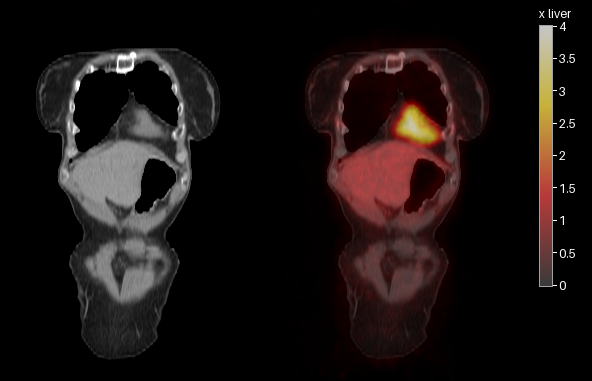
[18F]FDG PET/CT, coronal slice; left: CT; right: fused PET/CT.
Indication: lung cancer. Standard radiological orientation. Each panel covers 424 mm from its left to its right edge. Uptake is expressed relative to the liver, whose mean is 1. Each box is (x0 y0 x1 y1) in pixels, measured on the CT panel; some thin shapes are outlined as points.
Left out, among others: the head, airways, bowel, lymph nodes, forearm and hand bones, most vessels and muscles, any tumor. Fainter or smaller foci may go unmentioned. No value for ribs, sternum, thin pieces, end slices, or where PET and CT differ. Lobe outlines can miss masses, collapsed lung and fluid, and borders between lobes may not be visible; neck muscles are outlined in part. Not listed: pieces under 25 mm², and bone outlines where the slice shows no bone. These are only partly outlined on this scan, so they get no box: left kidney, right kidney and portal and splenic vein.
The plane lies in the front part of the trunk.
Liver (72 141 154 208): mean uptake on this slice 1.0 times the whole liver's mean. Middle lobe of the right lung, (74 103 118 149), about 0.2 x liver. Upper lobe of the left lung, (127 62 177 124), about 0.2 x liver. Upper lobe of the right lung, (75 69 126 105), about 0.2 x liver. Stomach with its contents, (132 156 176 214), about 0.3 x liver. Right ventricle at (133 109 161 136). Sternum: (117 53 134 74). Left ribs at (172 84 175 93) and (177 103 182 115) and (177 125 183 133).